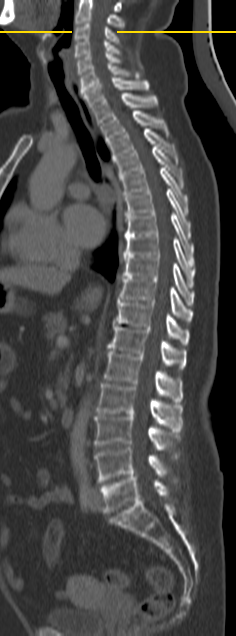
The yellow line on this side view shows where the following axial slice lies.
The slice is at C3.
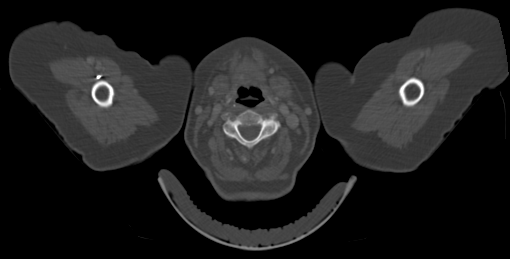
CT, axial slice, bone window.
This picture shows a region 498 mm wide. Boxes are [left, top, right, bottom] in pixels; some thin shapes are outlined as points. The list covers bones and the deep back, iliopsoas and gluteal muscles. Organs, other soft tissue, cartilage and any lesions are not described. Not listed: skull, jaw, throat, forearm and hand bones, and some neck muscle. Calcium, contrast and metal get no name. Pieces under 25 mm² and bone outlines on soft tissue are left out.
| Structure | Location |
|---|---|
| C3 vertebra | [222, 110, 278, 148] |
| left humerus | [398, 77, 424, 107] |
| right humerus | [91, 76, 114, 108] |